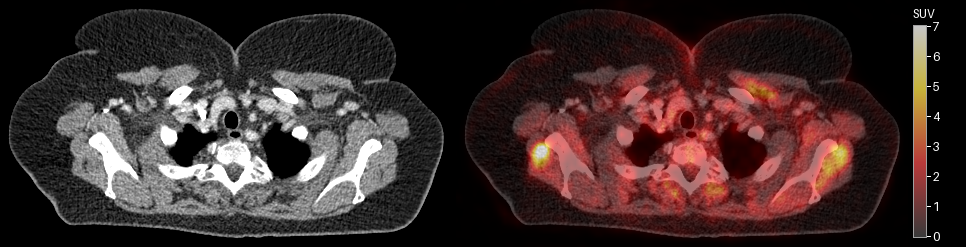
[18F]FDG PET/CT, axial view; left: CT; right: fused PET/CT.
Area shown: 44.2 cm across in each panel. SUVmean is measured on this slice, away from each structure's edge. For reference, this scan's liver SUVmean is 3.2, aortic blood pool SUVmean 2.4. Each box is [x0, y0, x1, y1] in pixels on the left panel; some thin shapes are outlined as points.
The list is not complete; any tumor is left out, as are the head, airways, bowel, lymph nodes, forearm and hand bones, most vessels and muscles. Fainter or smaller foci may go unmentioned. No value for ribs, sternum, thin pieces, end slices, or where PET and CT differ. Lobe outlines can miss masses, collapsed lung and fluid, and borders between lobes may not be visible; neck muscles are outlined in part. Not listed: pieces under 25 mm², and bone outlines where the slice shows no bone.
Level of the thoracic inlet.
The upper lobe of the left lung is at [264, 128, 307, 176], mean SUV 0.7, well below the liver. The upper lobe of the right lung is at [172, 128, 205, 165]. Left lobe of the thyroid: [240, 95, 250, 106]. The left paraspinal muscles are at [238, 183, 271, 210], mean SUV 2.4. Right paraspinal muscles [194, 182, 228, 208]: mean SUV 2.3. The left clavicle is at [273, 88, 297, 104]. Right clavicle at [169, 86, 191, 104]. The left scapula is at outline 369,139 378,141 381,147 366,161 359,182 362,200 353,202 356,190 350,181 341,181 325,190 353,166 360,148, mean SUV 1.7. Right scapula outline 97,132 106,135 134,173 134,176 124,171 114,174 111,183 113,198 106,194 108,177 102,155 89,144 89,139: mean SUV 1.6. The vertebrae (parts of two levels) are at [217, 142, 250, 164] and outline 246,163 250,163 254,171 265,175 267,181 263,184 244,182 234,193 219,179 198,179 204,171 219,165 227,178 236,183, mean SUV 2.5. The right ribs are at [161, 128, 176, 144] and [160, 164, 208, 178]. The left ribs are at [292, 128, 307, 139] and [254, 157, 271, 178] and [297, 157, 324, 181].
There is a focus of increased uptake at the level of the lower neck or upper chest, 14 cm right of the midline, next to the right scapula (peak above the display maximum of SUV 7), at [77, 143, 92, 164]. Focal uptake at the level of the lower neck or upper chest, 15 cm left of the midline, next to the left scapula, at [377, 146, 389, 164]: SUV up to 5.8 here. Focal uptake at the level of the lower neck or upper chest, 14 cm left of the midline, next to the left scapula, at [370, 165, 374, 172]: SUV up to 4.6 here.